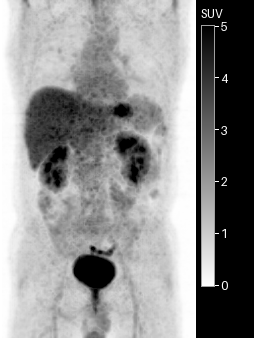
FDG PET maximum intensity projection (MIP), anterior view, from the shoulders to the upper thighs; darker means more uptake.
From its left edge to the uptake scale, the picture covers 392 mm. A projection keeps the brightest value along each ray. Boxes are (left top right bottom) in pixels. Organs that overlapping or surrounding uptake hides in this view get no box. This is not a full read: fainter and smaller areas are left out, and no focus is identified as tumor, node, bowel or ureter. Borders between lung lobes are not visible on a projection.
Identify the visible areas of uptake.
Organs that stand out:
Heart: (68 56 133 107); peak SUV 3.3 in this picture
Liver: (22 87 125 176); projected value about SUV 3.6
Spleen: (114 94 165 135); projected value about SUV 2.2
Left kidney: (110 127 154 191); peak over SUV 5, where the scale ends
Right kidney: (36 142 72 195); peak over SUV 5, where the scale ends
Urinary bladder: (72 254 115 290); peak over SUV 5, where the scale ends